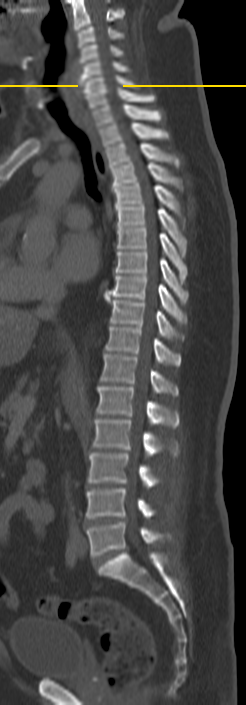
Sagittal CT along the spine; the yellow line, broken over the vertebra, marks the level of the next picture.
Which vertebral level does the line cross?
Level: C6.
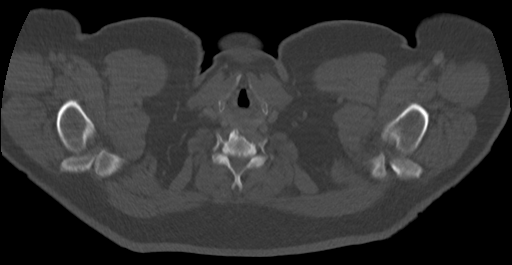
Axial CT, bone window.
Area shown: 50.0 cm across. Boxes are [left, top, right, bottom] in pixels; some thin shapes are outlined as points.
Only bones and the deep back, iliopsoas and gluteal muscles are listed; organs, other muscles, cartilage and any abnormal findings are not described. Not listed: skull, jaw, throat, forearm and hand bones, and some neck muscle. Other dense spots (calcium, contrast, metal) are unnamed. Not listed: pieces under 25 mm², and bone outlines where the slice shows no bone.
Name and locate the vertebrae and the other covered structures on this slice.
[{"structure": "C6 vertebra", "location": "[214, 129, 256, 156] and [212, 157, 242, 188] and [248, 162, 262, 167] and [258, 140, 267, 150]"}, {"structure": "part of C7", "location": "[251, 151, 267, 162] and [212, 152, 227, 157]"}, {"structure": "left clavicle", "location": "[369, 154, 385, 177]"}, {"structure": "right clavicle", "location": "[94, 150, 124, 175]"}, {"structure": "left humerus", "location": "[382, 102, 428, 155]"}, {"structure": "right humerus", "location": "[57, 98, 95, 153]"}, {"structure": "left scapula", "location": "[388, 150, 421, 178]"}, {"structure": "right scapula", "location": "[60, 146, 98, 171]"}, {"structure": "left deep back muscles (part)", "location": "[244, 169, 279, 197]"}, {"structure": "right deep back muscles (part)", "location": "[198, 165, 228, 191]"}]